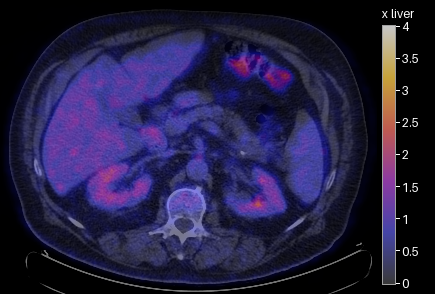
FDG PET/CT, axial slice; fused image.
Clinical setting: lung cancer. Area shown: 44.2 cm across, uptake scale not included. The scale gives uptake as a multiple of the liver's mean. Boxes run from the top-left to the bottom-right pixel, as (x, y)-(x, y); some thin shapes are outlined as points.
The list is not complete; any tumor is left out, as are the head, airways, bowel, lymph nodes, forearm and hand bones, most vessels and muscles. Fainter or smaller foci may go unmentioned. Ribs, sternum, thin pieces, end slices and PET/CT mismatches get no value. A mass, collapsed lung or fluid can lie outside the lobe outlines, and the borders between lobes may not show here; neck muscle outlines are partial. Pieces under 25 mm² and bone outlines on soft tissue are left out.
Abdomen.
Structures:
Gallbladder: (106, 98)-(134, 119)
Left kidney: (224, 168)-(286, 217); mean uptake 1.2 times the liver's
Right kidney: (88, 163)-(151, 210); mean uptake 1.4 times the liver's
Liver: (42, 31)-(204, 195); mean uptake on this slice 1.0 times the whole liver's mean
Pancreas: outline (203, 106) (219, 106) (236, 113) (245, 123) (248, 133) (265, 145) (264, 156) (258, 158) (240, 148) (235, 142) (233, 132) (225, 129) (223, 122) (198, 119) (185, 125) (176, 119) and (166, 130)-(173, 134); mean uptake 0.6 times the liver's
Spleen: (284, 111)-(323, 201); mean uptake 0.8 times the liver's
Stomach: (176, 89)-(213, 106); mean uptake 0.8 times the liver's
Aorta: (187, 158)-(207, 180); mean uptake 0.7 times the liver's
Inferior vena cava: (164, 149)-(175, 156)
Portal and splenic vein: outline (203, 122) (215, 123) (227, 138) (236, 143) (238, 147) (211, 133) (202, 125) and (165, 118)-(186, 133)
Left deep back muscles: (187, 237)-(259, 268); mean uptake 0.3 times the liver's
Right deep back muscles: (104, 235)-(176, 262); mean uptake 0.3 times the liver's
Left psoas: (210, 208)-(215, 224)
Right psoas: (157, 209)-(163, 221)
Vertebra: (150, 188)-(218, 242); mean uptake 0.9 times the liver's
Right ribs: (34, 159)-(40, 175) and (68, 217)-(82, 227)
Left ribs: (327, 169)-(335, 188) and (287, 217)-(304, 230)
Increased uptake in or close to the left kidney lies at (255, 201)-(260, 206); peak uptake 2.4 times the liver's mean.